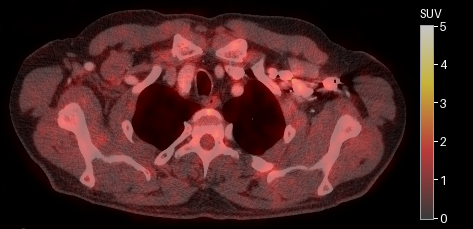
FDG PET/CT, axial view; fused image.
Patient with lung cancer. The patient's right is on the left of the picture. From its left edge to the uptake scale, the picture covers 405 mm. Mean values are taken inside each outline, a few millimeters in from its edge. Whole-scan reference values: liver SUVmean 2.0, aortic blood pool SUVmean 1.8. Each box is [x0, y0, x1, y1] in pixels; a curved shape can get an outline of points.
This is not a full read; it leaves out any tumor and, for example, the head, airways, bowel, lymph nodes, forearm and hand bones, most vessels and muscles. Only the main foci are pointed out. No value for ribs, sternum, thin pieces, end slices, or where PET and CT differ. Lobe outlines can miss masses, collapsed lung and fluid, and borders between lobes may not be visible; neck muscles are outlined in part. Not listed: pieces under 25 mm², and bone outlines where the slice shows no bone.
Lower neck and top of the chest.
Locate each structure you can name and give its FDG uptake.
Upper lobe of the left lung, [223, 80, 284, 154], mean SUV 0.5, well below the liver. Upper lobe of the right lung, [132, 84, 198, 150], mean SUV 0.5, well below the liver. Left paraspinal muscles [211, 157, 241, 183]: mean SUV 0.7. The right paraspinal muscles are at [169, 154, 201, 183], mean SUV 0.7. The left clavicle is at [216, 39, 247, 64], mean SUV 1.5. Right clavicle [170, 34, 201, 59]: mean SUV 1.5. Left scapula, outline 344,113 357,120 360,131 342,143 328,175 330,191 318,193 323,178 323,172 318,168 309,172 295,168 268,179 271,173 295,165 311,166 325,152 336,120, mean SUV 1.2. Right scapula, outline 70,103 80,106 93,141 104,153 127,156 146,175 125,160 109,162 96,158 92,163 93,184 82,182 84,161 77,139 57,120 59,112, mean SUV 1.3. The vertebrae (parts of two levels) are at [196, 109, 219, 117] and outline 219,123 222,143 236,154 217,154 208,163 205,176 202,158 195,151 181,156 176,156 176,152 193,139 194,126. Right ribs: [132, 66, 161, 91] and [122, 120, 131, 140] and [154, 122, 190, 163]. The left ribs are at outline 260,60 262,60 262,65 267,70 268,75 278,86 278,93 271,90 254,74 253,66 and [285, 124, 295, 140] and [226, 128, 231, 139] and [253, 158, 273, 171].